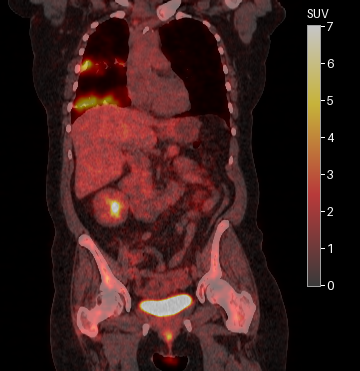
FDG PET/CT, coronal slice; PET fused with CT.
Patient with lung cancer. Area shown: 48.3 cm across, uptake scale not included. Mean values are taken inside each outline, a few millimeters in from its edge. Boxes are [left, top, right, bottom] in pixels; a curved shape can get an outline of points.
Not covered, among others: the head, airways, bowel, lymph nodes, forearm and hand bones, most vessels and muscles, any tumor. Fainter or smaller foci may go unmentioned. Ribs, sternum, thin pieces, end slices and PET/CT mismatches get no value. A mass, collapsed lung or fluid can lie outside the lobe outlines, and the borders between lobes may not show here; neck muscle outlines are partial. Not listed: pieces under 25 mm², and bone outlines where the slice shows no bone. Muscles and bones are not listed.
The plane lies in the middle of the trunk.
Urinary bladder, [139, 292, 190, 314], peak above SUV 7, the top of the scale. The left kidney is at [193, 193, 197, 198]. The right kidney is at [93, 187, 127, 226], SUVmean 2.2. The liver is at [71, 105, 171, 198], SUVmean 2.1. Left lower lobe, [181, 79, 228, 123], SUVmean 0.3. Right lower lobe [76, 73, 111, 93]: SUVmean 0.5. Right middle lobe, [83, 52, 125, 85], SUVmean 0.8. The left upper lobe is at [160, 19, 223, 102], SUVmean 0.3. The right upper lobe is at [83, 19, 127, 59], SUVmean 0.5. Pancreas [132, 159, 150, 192] and [167, 144, 178, 155]: SUVmean 2.1. Stomach, [163, 116, 200, 143], SUVmean 1.4. The right thyroid lobe is at [143, 2, 148, 10]. The myocardium is at outline 163,77 176,77 184,82 190,94 190,106 187,110 182,113 157,113 153,110 153,97 157,108 161,111 178,111 185,104 185,96 180,86 174,81 161,80, SUVmean 0.9. Right atrium, [126, 69, 150, 108], SUVmean 1.3. The left ventricle is at [151, 79, 184, 110], SUVmean 1.2. Aorta, [134, 32, 157, 80], SUVmean 1.4. Left iliac artery: [191, 266, 195, 271]. Right iliac artery: [128, 268, 131, 271]. Left external iliac or femoral vein at [191, 270, 196, 278]. Right iliac vein: [128, 272, 132, 280]. Inferior vena cava at [142, 112, 148, 115]. The portal and splenic vein is at outline 119,144 124,144 125,146 135,146 145,158 140,158 126,147 119,147. Pulmonary artery [151, 52, 168, 68]: SUVmean 1.5.
Increased uptake in or close to the right kidney lies at [108, 200, 119, 216]; peak above SUV 7, the top of the scale.
Focal uptake in the right lung field, in or next to the right middle lobe, at [79, 58, 93, 72]: peak SUV 5.7 in this picture. An area of increased uptake lies in the right lung field, covering [74, 94, 113, 108]; peak SUV 5.7 in this picture.
There is also increased uptake at [167, 334, 170, 338] (peak SUV 5.2 in this picture), outside the named organs.